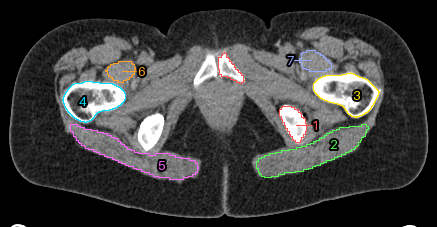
Transverse CT slice, soft-tissue window.
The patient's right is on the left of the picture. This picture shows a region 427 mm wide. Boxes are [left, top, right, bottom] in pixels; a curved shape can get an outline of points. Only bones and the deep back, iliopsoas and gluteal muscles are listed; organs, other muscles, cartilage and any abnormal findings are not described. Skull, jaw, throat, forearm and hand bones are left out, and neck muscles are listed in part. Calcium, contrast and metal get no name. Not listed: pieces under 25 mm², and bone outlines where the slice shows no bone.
Pelvic level.
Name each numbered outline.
1: left hip bone
2: left gluteus maximus
3: left femur
4: right femur
5: right gluteus maximus
6: right iliopsoas
7: left iliopsoas
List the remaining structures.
Right ischium: [138, 113, 163, 149]
Right pubic body: [193, 53, 215, 86]